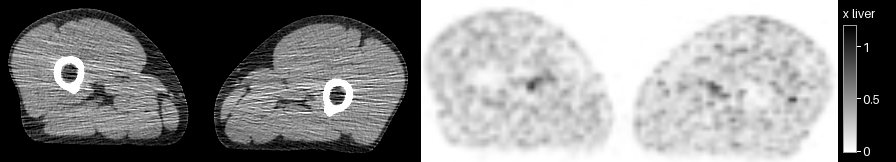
18F-FDG PET/CT, axial slice; left: CT; right: PET, darker meaning more uptake.
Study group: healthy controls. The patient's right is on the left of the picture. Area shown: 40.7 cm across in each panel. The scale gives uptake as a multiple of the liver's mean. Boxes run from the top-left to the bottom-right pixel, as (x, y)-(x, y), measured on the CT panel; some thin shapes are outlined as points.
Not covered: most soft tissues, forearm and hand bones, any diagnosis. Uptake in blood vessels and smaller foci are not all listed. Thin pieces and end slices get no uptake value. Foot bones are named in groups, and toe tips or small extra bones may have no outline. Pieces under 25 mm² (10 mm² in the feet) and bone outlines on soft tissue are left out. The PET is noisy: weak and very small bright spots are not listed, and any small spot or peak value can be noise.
Thighs.
Left femur (323, 78)-(353, 116): mean uptake 0.1 times the liver's. Right femur, (53, 55)-(84, 93), mean uptake 0.1 times the liver's.